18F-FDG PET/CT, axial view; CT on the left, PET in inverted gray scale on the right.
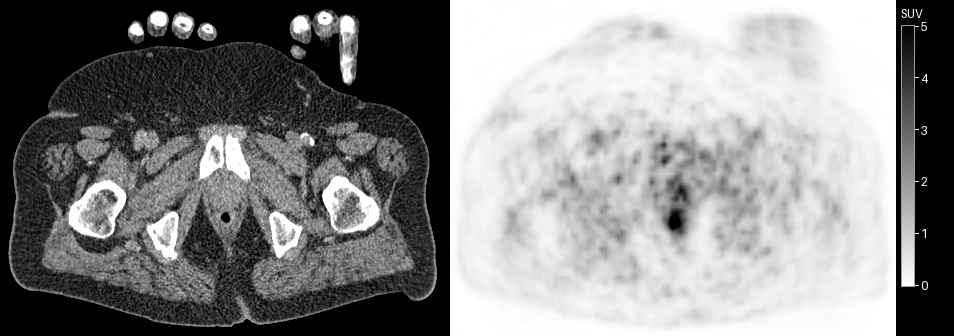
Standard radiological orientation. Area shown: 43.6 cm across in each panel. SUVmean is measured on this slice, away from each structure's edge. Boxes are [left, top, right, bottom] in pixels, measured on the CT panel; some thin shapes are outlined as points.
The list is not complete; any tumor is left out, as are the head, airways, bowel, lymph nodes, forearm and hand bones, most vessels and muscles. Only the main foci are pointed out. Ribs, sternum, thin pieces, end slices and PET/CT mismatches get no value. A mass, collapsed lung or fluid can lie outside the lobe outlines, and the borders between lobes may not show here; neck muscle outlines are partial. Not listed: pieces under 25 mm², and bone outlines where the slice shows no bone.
Pelvis.
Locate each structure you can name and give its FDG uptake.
Right femoral artery at [136, 132, 145, 141]. Right femoral vein at [145, 133, 156, 145]. The left gluteus maximus is at [257, 229, 404, 297], mean SUV 0.6. The right gluteus maximus is at [49, 233, 212, 300], mean SUV 0.7. The left iliopsoas muscle is at [320, 159, 342, 180], mean SUV 0.7. Right iliopsoas muscle, [102, 152, 128, 180], mean SUV 1.2. Left ischium, [270, 212, 301, 257], mean SUV 1.3. Left pubis, [225, 135, 249, 181], mean SUV 2.0. Right ischium [148, 212, 178, 258]: mean SUV 1.6. Right body of the pubic bone [200, 135, 222, 178]: mean SUV 2.5. Left femur [322, 177, 378, 232]: mean SUV 0.9. Right femur [69, 180, 126, 237]: mean SUV 0.8.
Further areas of uptake in the abdomen or pelvis: [218, 210, 231, 229]; peak above the display maximum of SUV 5.